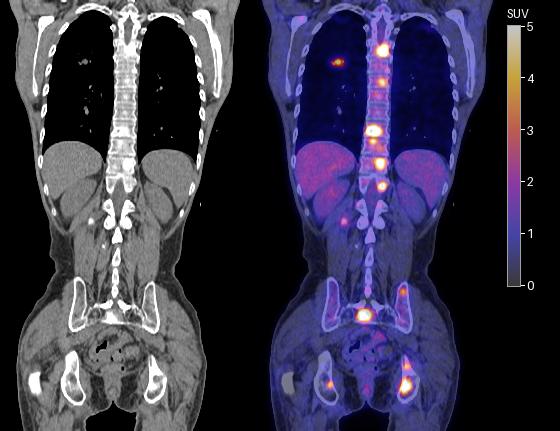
[18F]FDG PET/CT, coronal view; CT on the left, PET fused with CT on the right.
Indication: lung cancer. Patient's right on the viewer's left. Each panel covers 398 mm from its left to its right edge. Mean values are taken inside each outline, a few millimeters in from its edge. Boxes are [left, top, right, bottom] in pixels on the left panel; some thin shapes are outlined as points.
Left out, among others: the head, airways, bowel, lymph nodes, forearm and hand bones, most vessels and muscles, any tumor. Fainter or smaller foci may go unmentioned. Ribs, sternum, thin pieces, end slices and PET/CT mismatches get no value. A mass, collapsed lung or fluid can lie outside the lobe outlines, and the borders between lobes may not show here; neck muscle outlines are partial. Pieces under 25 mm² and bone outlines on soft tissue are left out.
The plane lies in the back part of the trunk.
Left kidney [145, 184, 171, 220]: SUVmean about 1.2, below the liver. The right kidney is at [60, 178, 95, 215], SUVmean about 1.6, similar to the liver. The liver is at [43, 142, 101, 198], SUVmean about 1.8. Left lower lobe [137, 58, 199, 162]: SUVmean about 0.6, well below the liver. The right lower lobe is at [43, 60, 112, 160], SUVmean about 0.6, well below the liver. The right middle lobe is at [49, 77, 73, 89]. The left upper lobe is at [140, 17, 197, 85], SUVmean about 0.5, well below the liver. Right upper lobe, [50, 11, 112, 78], SUVmean about 0.5, well below the liver. The spleen is at [142, 150, 192, 207], SUVmean about 1.5, below the liver. The left deep back muscles are at [120, 219, 157, 295] and [135, 0, 149, 8], SUVmean about 0.5. The right deep back muscles are at [74, 227, 113, 299] and [110, 0, 123, 6], SUVmean about 0.6. Left gluteus maximus, [168, 302, 197, 426], SUVmean about 0.5. Right gluteus maximus, [21, 300, 58, 361] and [36, 412, 47, 421], SUVmean about 0.5. Left gluteus medius, [156, 287, 169, 319], SUVmean about 0.6. The right gluteus medius is at [58, 281, 73, 334], SUVmean about 0.7. The left ilium is at [142, 281, 159, 333], SUVmean about 1.6. Left ischium, [144, 356, 165, 402], SUVmean about 1.0 outside the focus. Right hip bone, [60, 352, 84, 404], SUVmean about 0.9. Right ilium [68, 277, 86, 331]: SUVmean about 1.3. The sacrum is at [85, 300, 143, 327], SUVmean about 0.9 outside the focus. Right femur: [28, 371, 40, 393]. Left scapula, outline 202,6 205,6 209,13 211,29 216,34 221,54 221,81 217,96 213,93 214,58 208,32 203,22 199,18 194,18 192,14 193,11, SUVmean about 0.9. The right scapula is at outline 41,13 44,13 45,15 51,15 51,16 53,17 53,20 51,22 51,23 49,23 48,25 46,25 44,29 43,29 42,31 40,32 40,35 39,36 39,40 37,43 37,50 36,51 36,57 35,58 35,61 34,62 34,68 33,69 33,76 34,77 34,80 35,81 35,83 36,84 36,95 34,95 32,91 32,81 33,80 33,64 34,63 34,54 35,53 35,49 37,46 37,39 38,38 38,19 40,18 40,15, SUVmean about 1.2. Vertebrae (parts of 18 levels) [128, 0, 133, 1] and [121, 4, 137, 14] and [111, 9, 128, 21] and [131, 13, 145, 25] and [118, 22, 123, 42] and [132, 24, 139, 42] and [115, 43, 136, 57] and [115, 60, 135, 72] and [114, 75, 135, 87] and [114, 90, 134, 104] and [113, 105, 135, 121] and [110, 122, 135, 138] and [108, 139, 134, 155] and [106, 156, 134, 175] and [106, 176, 117, 192] and [122, 176, 135, 190] and [101, 199, 114, 228] and [120, 201, 134, 226] and [104, 216, 108, 228] and [126, 216, 131, 228] and [88, 219, 91, 222] and [112, 227, 120, 243] and [112, 247, 119, 265] and [112, 268, 117, 284] and [111, 285, 117, 297]: SUVmean about 1.7 outside the foci. The right ribs are at [76, 4, 111, 14] and [59, 22, 68, 33] and [110, 24, 115, 31] and [113, 39, 116, 46] and [48, 45, 55, 55] and [46, 64, 50, 76] and [43, 84, 48, 95] and [41, 105, 45, 117] and [40, 129, 44, 143] and [38, 156, 42, 166] and [43, 184, 47, 194] and [52, 208, 55, 215]. Left ribs at [147, 13, 183, 23] and [140, 28, 145, 33] and [189, 36, 196, 46] and [136, 41, 141, 48] and [195, 56, 200, 66] and [137, 56, 138, 61] and [197, 73, 202, 83] and [200, 90, 204, 100] and [198, 107, 203, 119] and [198, 129, 202, 141] and [197, 154, 200, 168] and [189, 182, 193, 194] and [180, 210, 183, 215].
Focal uptake in the spine, at [111, 126, 127, 136]: peak over SUV 5, where the scale ends. Focal uptake at the edge of the sacrum, at [104, 309, 117, 319]: peak over SUV 5, where the scale ends. There is a focus of increased uptake at the edge of the spine (peak over SUV 5, where the scale ends), at [123, 43, 136, 55]. Focal uptake over the spine, at [125, 182, 132, 188]: peak over SUV 5, where the scale ends. A focus of increased uptake lies in the left ischium, at [147, 379, 156, 393]; peak over SUV 5, where the scale ends. There is a focus of increased uptake in the spine (peak over SUV 5, where the scale ends), at [122, 159, 130, 168].